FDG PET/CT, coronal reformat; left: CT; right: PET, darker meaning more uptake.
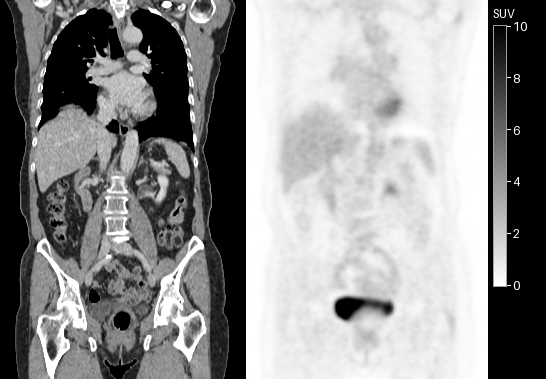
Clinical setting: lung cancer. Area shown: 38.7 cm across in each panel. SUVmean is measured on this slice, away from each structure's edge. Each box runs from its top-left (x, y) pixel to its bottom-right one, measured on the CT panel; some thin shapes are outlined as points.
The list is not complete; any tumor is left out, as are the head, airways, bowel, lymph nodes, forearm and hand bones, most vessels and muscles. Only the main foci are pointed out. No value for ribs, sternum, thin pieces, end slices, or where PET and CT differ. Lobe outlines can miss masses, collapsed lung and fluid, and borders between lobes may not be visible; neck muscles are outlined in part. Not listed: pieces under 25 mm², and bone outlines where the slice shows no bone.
The plane lies in the middle of the trunk.
Left adrenal gland at (138, 156) to (146, 166). Right adrenal gland: (93, 158) to (98, 160). Urinary bladder, (90, 302) to (112, 318) and (136, 304) to (147, 314), peak above SUV 10, the top of the scale. Left kidney at (155, 174) to (168, 204). Liver (35, 109) to (97, 192) and (110, 135) to (115, 145): SUVmean 2.5. The left lower lobe is at (138, 79) to (193, 151), SUVmean 0.5, well below the liver. Right lower lobe (38, 66) to (97, 128) and (106, 120) to (117, 132): SUVmean 0.6, well below the liver. Right middle lobe at outline (66, 66) (68, 66) (69, 68) (85, 69) (83, 76) (85, 79) (89, 79) (90, 83) (84, 82) (81, 78) (78, 78) (76, 73). The left upper lobe is at (130, 9) to (186, 91), SUVmean 0.6, well below the liver. Right upper lobe, (47, 9) to (111, 68), SUVmean 0.6, well below the liver. Pancreas: (151, 165) to (170, 173). Spleen (151, 139) to (189, 177): SUVmean 1.9, below the liver. The myocardium is at (133, 94) to (155, 117), SUVmean 4.7, above the liver. Left atrium, (104, 71) to (143, 108), SUVmean 2.1, below the liver. Right atrium (98, 96) to (115, 113): SUVmean 1.9, below the liver. The aorta is at (120, 129) to (137, 170) and (123, 28) to (142, 42), SUVmean 2.1, below the liver. Left iliac artery at outline (133, 250) (137, 250) (142, 253) (143, 258) (146, 259) (148, 265) (150, 266) (150, 271) (147, 269) (145, 265) (142, 264) (140, 259) (133, 252). Right iliac artery: (93, 255) to (110, 269). Left iliac vein at (118, 242) to (131, 254) and (147, 272) to (154, 286). Right common iliac vein (97, 242) to (109, 260): SUVmean 1.6, below the liver. The right iliac vein is at (85, 265) to (93, 284). Inferior vena cava, (96, 107) to (115, 168), SUVmean 1.9, below the liver. Portal and splenic vein: (151, 159) to (166, 166). The pulmonary artery is at (88, 62) to (120, 76) and (128, 53) to (143, 63), SUVmean 2.0, below the liver. The left gluteus medius is at (185, 250) to (207, 307), SUVmean 0.8. Right gluteus medius, (29, 253) to (50, 316), SUVmean 0.9. The left gluteus minimus is at (179, 270) to (190, 309). Right gluteus minimus (44, 268) to (59, 312): SUVmean 0.9. Left iliopsoas outline (132, 197) (136, 197) (150, 225) (157, 263) (163, 257) (172, 257) (179, 248) (185, 246) (184, 254) (175, 267) (164, 277) (157, 277) (153, 273) (151, 266) (147, 259) (144, 258) (135, 241) (135, 236) (132, 234) (132, 225) (130, 224) (130, 216) (132, 215) (130, 199): SUVmean 0.8. Right iliopsoas outline (97, 201) (101, 220) (97, 249) (82, 279) (76, 280) (57, 264) (53, 251) (56, 251) (63, 259) (73, 259) (76, 263) (80, 262) (81, 246) (88, 216): SUVmean 0.8. Left ilium and acetabulum, outline (193, 235) (197, 236) (202, 247) (193, 251) (178, 274) (178, 294) (181, 296) (181, 309) (179, 307) (166, 307) (162, 311) (167, 319) (166, 324) (154, 327) (154, 313) (160, 295) (161, 280) (185, 256), SUVmean 0.9. Left inferior pubic (ischiopubic) ramus and ischium: (144, 336) to (150, 350). Right ilium and acetabulum, outline (41, 238) (46, 238) (56, 264) (73, 278) (78, 285) (78, 295) (85, 317) (85, 329) (74, 325) (76, 313) (70, 307) (62, 309) (57, 305) (60, 295) (59, 276) (45, 255) (40, 250) (37, 250) (38, 242), SUVmean 0.9. Right inferior pubic (ischiopubic) ramus and ischium at (88, 338) to (95, 352). The left clavicle is at (163, 2) to (170, 7). Left femur (161, 302) to (204, 361): SUVmean 0.7. Right femur (37, 306) to (77, 378): SUVmean 0.8. Left humerus, (190, 0) to (214, 23), SUVmean 0.6. Right humerus, (34, 0) to (50, 7), SUVmean 0.9. Left scapula: (179, 4) to (184, 10). Vertebrae (parts of six levels), (109, 0) to (126, 5) and (113, 6) to (124, 16) and (107, 176) to (126, 192) and (104, 195) to (127, 213) and (105, 218) to (127, 234) and (114, 236) to (127, 241), SUVmean 1.6. Right ribs: (77, 9) to (85, 16) and (60, 23) to (67, 27) and (51, 36) to (56, 42) and (45, 51) to (49, 59) and (41, 68) to (45, 76) and (38, 84) to (42, 91) and (38, 99) to (42, 106) and (36, 116) to (40, 125) and (32, 137) to (36, 145) and (31, 163) to (33, 170). Left ribs: (149, 8) to (159, 14) and (172, 23) to (178, 29) and (180, 36) to (185, 42) and (185, 49) to (190, 55) and (187, 62) to (190, 70) and (189, 77) to (193, 85) and (188, 94) to (193, 104) and (190, 111) to (193, 121) and (193, 135) to (195, 145) and (194, 158) to (197, 166).
On PET there is increased uptake at (88, 296) to (147, 320), in or next to the urinary bladder (peak above SUV 10, the top of the scale).
There is also increased uptake at (141, 186) to (147, 190) (peak SUV 4.5 in this picture).